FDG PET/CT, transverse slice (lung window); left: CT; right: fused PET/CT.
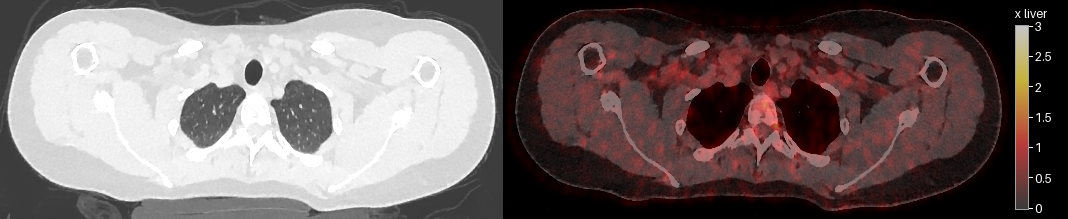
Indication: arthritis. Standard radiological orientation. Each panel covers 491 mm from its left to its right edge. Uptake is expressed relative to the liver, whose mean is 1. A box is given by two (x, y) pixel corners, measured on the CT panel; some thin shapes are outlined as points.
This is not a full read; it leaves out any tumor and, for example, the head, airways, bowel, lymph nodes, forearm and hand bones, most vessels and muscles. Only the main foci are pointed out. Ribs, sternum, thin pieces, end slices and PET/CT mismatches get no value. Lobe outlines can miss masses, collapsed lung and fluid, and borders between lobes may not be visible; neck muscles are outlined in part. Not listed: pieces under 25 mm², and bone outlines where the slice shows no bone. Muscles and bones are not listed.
Lower neck and top of the chest.
| Structure | Location | Uptake |
|---|---|---|
| left upper lobe | (270, 79)-(334, 155) | mean uptake 0.2 times the liver's |
| right upper lobe | (178, 80)-(245, 148) | mean uptake 0.2 times the liver's |
| left thyroid lobe | (263, 51)-(274, 62) | - |